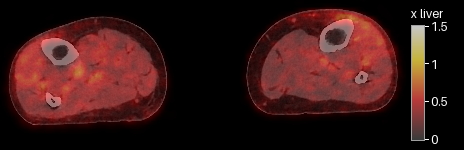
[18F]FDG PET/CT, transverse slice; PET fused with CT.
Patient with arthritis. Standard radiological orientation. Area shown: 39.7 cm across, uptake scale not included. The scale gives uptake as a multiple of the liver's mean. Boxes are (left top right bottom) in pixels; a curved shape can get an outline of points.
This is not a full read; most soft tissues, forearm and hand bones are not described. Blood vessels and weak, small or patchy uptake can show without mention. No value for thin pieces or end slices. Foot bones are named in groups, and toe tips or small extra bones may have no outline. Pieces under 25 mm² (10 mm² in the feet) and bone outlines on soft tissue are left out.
The slice passes through the lower legs.
Left fibula: (356 72 367 83). Right fibula at (45 93 61 106). The left tibia is at (319 18 353 52), mean uptake 0.1 times the liver's. Right tibia, (41 38 78 64), mean uptake 0.1 times the liver's.